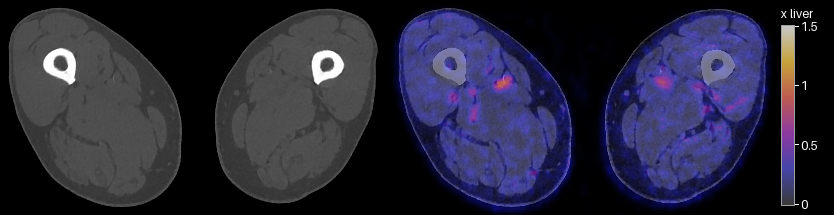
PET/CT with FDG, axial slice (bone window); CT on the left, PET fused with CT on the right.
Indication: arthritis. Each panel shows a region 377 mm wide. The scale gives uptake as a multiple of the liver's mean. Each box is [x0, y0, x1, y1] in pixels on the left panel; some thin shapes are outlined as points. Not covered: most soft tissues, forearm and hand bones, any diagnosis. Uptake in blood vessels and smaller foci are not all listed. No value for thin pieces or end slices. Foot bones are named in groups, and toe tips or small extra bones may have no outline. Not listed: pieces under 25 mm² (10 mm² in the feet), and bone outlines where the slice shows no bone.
Thighs.
The left femur is at [312, 47, 344, 83], mean uptake 0.1 times the liver's. Right femur, [43, 45, 77, 83], mean uptake 0.1 times the liver's.